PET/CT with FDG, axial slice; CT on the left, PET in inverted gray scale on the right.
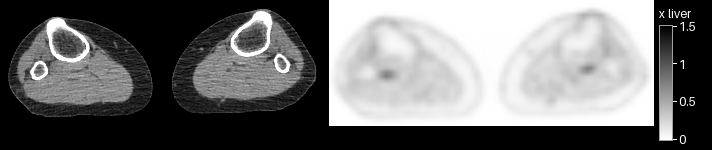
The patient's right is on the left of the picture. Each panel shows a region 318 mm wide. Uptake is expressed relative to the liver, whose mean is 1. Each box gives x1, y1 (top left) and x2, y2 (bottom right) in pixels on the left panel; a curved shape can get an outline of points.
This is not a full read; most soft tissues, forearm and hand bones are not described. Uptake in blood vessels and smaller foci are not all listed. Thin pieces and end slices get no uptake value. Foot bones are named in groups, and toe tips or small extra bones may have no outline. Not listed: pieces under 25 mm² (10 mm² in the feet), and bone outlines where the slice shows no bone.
The slice passes through the lower legs.
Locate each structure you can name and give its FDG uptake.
| Structure | Location | Uptake |
|---|---|---|
| left fibula | x1=274 y1=54 x2=289 y2=72 | - |
| right fibula | x1=30 y1=61 x2=47 y2=79 | mean uptake 0.1 times the liver's |
| left tibia | x1=230 y1=11 x2=271 y2=56 | mean uptake 0.1 times the liver's |
| right tibia | x1=46 y1=18 x2=89 y2=62 | mean uptake 0.1 times the liver's |